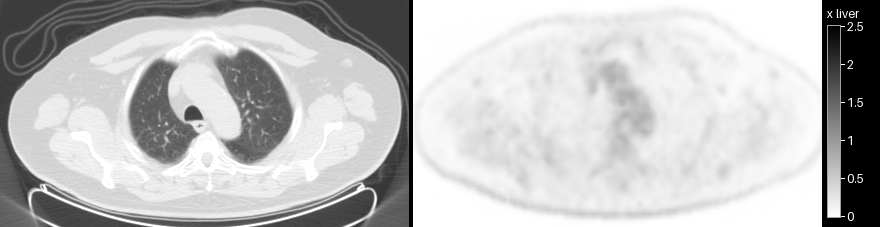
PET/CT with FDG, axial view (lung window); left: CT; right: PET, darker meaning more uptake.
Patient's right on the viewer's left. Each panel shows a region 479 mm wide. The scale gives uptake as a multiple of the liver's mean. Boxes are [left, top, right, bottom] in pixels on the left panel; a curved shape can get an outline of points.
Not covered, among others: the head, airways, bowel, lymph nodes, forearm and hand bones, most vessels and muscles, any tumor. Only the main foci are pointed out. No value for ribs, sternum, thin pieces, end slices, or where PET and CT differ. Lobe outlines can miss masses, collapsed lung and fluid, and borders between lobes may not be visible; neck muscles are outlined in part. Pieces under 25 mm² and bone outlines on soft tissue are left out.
Chest.
Lower lobe of the left lung: [221, 140, 269, 163]. The upper lobe of the left lung is at [214, 49, 292, 152], about 0.2 x liver. The upper lobe of the right lung is at [128, 59, 197, 164], about 0.2 x liver. The aorta is at [184, 73, 240, 138], about 0.7 x liver. Left paraspinal muscles, [214, 171, 240, 187], about 0.3 x liver. Right paraspinal muscles, [178, 171, 205, 189], about 0.3 x liver. Left scapula at outline 328,122 342,124 327,135 323,148 315,157 315,177 309,179 302,165 282,169 275,174 276,168 283,162 294,158 309,158 320,147 324,126. Right scapula at outline 76,130 89,133 94,149 103,158 134,164 147,178 135,169 114,166 109,172 112,185 106,186 102,182 103,169 92,156 87,144 71,136. Sternum at [179, 32, 224, 57]. The vertebrae (parts of two levels) are at [195, 132, 219, 153] and outline 212,152 216,152 218,159 234,172 230,173 221,168 197,168 184,176 180,174 193,163 197,154 203,166 208,168 214,158 and [207, 183, 210, 189]. The right ribs are at [124, 68, 141, 104] and [129, 145, 144, 162] and [165, 149, 193, 174]. Left ribs: [250, 47, 283, 78] and [290, 110, 300, 140] and outline 220,149 229,159 241,166 260,168 269,166 263,172 243,172 225,162 219,154.